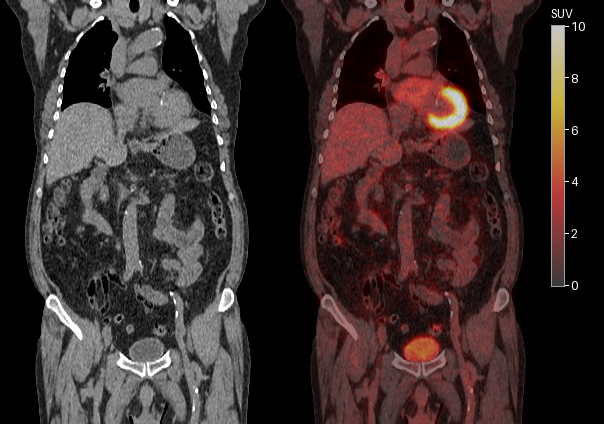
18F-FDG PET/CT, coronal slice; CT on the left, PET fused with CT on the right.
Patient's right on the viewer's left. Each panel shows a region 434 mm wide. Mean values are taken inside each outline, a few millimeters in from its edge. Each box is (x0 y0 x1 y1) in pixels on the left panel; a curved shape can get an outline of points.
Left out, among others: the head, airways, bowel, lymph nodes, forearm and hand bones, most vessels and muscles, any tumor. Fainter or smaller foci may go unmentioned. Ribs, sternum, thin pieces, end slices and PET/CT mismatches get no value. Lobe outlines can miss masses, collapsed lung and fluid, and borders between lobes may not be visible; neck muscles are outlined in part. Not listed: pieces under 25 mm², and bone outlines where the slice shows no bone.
The plane lies in the middle of the trunk.
| Structure | Location | Uptake |
|---|---|---|
| bladder | (129 338 163 361) | SUV up to 5.5 here |
| liver | (44 103 126 183) and (181 120 196 132) and (156 137 163 140) | mean SUV 2.2 |
| lower lobe of the right lung | (81 96 109 108) | - |
| middle lobe of the right lung | (62 79 108 108) | mean SUV 0.5, well below the liver |
| upper lobe of the left lung | (162 17 209 113) | mean SUV 0.5, well below the liver |
| upper lobe of the right lung | (65 21 116 82) | mean SUV 0.4, well below the liver |
| pancreas | (157 171 175 185) and (99 186 108 202) | mean SUV 1.4, below the liver |
| stomach with its contents | (142 133 195 170) | mean SUV 1.1, below the liver |
| left lobe of the thyroid | (135 0 149 22) | mean SUV 1.2, below the liver |
| right lobe of the thyroid | (118 0 134 20) | mean SUV 1.1, below the liver |
| heart muscle | outline 169,88 179,88 185,92 191,103 191,112 184,121 174,127 155,127 149,123 149,116 154,120 167,122 177,118 183,110 181,99 174,93 169,93 167,91 | above the display maximum of SUV 10 |
| left atrium | (122 81 163 112) | mean SUV 3.1, above the liver |
| right atrium | (115 103 138 121) | mean SUV 1.6, below the liver |
| left ventricle | (150 92 182 121) | mean SUV 3.6, above the liver |
| aorta | (123 203 139 264) and (129 32 161 55) | mean SUV 1.6, below the liver |
| left iliac artery | (171 293 185 335) | mean SUV 1.3, below the liver |
| left femoral artery | (192 362 196 367) | - |
| left common iliac artery | (137 265 141 267) | - |
| right common iliac artery | (124 266 134 279) | - |
| right external iliac artery | (102 325 109 335) | - |
| left external iliac or femoral vein | outline 176,326 182,334 186,355 191,366 189,369 185,369 183,365 178,341 175,339 | - |
| right external iliac or femoral vein | (103 332 111 348) | - |
| IVC | (114 114 134 147) | mean SUV 1.4, below the liver |
| portal or splenic vein | (149 173 154 177) and (104 165 106 168) | - |
| pulmonary artery | (126 56 156 74) | mean SUV 1.7, below the liver |
| right gluteus minimus | (52 315 57 324) | - |
| left iliopsoas muscle | (187 295 219 363) | mean SUV 1.2 |
| right iliopsoas muscle | (67 310 100 380) | mean SUV 1.1 |
| left pubis | (146 351 169 376) | mean SUV 1.2 |
| left iliac bone | (220 287 233 310) | mean SUV 0.9 |
| right iliac bone | outline 49,295 56,296 64,312 78,328 81,337 78,337 69,325 63,324 58,315 47,307 46,302 | mean SUV 1.0 |
| right pubis | (118 353 144 376) | mean SUV 1.1 |
| left clavicle | (167 0 177 7) | - |
| right clavicle | (90 0 100 7) | - |
| right ribs | (92 15 102 25) and (77 34 83 42) and (65 51 69 59) and (61 68 64 76) and (58 84 62 91) and (57 98 61 106) and (53 111 58 119) and (48 129 52 138) and (43 154 47 162) | - |
| left ribs | (167 11 178 22) and (190 32 193 38) and (195 47 201 61) and (203 69 207 78) and (206 86 210 93) and (211 101 216 108) and (212 114 217 125) and (217 135 221 143) and (220 163 224 172) | - |
Focal uptake in the chest, right of the midline, at (103 73 110 80): SUV up to 3.1 here.